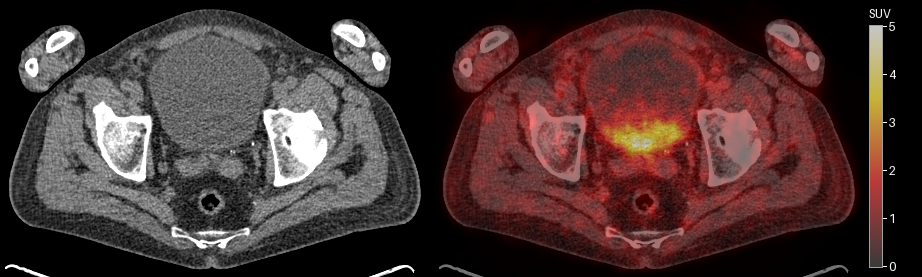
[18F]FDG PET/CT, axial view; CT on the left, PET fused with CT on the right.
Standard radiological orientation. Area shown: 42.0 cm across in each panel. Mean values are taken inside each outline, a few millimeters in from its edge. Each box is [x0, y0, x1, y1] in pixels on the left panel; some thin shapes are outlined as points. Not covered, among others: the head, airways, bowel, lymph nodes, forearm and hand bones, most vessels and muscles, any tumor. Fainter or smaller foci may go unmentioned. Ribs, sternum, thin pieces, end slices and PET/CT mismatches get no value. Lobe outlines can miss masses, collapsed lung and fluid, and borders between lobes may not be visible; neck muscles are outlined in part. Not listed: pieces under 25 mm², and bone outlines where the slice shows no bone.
Pelvic level.
| Structure | Location | Uptake |
|---|---|---|
| urinary bladder | [149, 39, 266, 150] | peak SUV 4.8 in this picture |
| left external iliac or femoral artery | [286, 76, 297, 89] | - |
| right external iliac artery | [121, 79, 132, 91] | - |
| left external iliac or femoral vein | [273, 82, 286, 101] | - |
| right external iliac or femoral vein | [130, 84, 143, 101] | - |
| left gluteus maximus | outline 381,175 382,188 365,203 327,209 277,234 255,237 261,224 296,202 324,190 357,187 | SUVmean about 0.8 |
| right gluteus maximus | outline 42,175 62,189 106,196 151,216 165,227 168,240 158,240 140,229 101,215 52,208 42,200 39,191 | SUVmean about 0.8 |
| left gluteus medius | [332, 121, 382, 186] | SUVmean about 0.8 |
| right gluteus medius | [39, 115, 86, 189] | SUVmean about 0.8 |
| left gluteus minimus | outline 349,109 355,116 351,152 334,171 316,178 316,173 340,141 344,112 | SUVmean about 1.0 |
| right gluteus minimus | outline 72,112 77,115 86,140 108,165 111,174 89,168 73,151 67,128 67,119 | SUVmean about 0.8 |
| left iliopsoas | [284, 75, 331, 108] | SUVmean about 0.8 |
| right iliopsoas | [84, 78, 135, 115] | SUVmean about 0.8 |
| left ilium and acetabulum | [263, 109, 326, 186] | SUVmean about 0.6 |
| right ilium and acetabulum | [93, 102, 151, 181] | SUVmean about 0.9 |
| sacrum | [172, 227, 248, 248] | SUVmean about 0.7 |
| left femur | [303, 134, 314, 147] | - |
Increased uptake in or close to the urinary bladder lies at [196, 136, 219, 148]; peak SUV 4.8 in this picture.